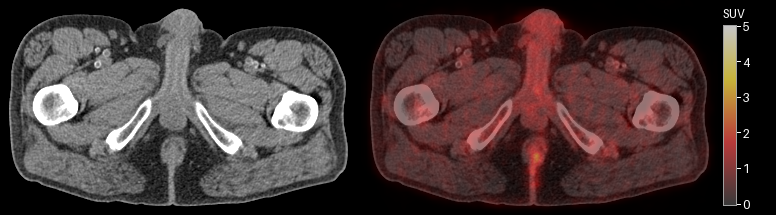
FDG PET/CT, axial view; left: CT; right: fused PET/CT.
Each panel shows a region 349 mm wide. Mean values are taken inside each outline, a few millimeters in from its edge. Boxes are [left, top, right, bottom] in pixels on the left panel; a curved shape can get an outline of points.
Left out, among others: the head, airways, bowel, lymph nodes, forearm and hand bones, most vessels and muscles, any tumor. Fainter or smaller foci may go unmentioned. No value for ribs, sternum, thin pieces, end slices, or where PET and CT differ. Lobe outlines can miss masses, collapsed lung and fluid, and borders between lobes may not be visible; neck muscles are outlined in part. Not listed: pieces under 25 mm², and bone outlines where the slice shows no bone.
Pelvic level.
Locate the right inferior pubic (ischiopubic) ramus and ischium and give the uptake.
Outline 148,99 151,106 145,120 120,149 111,149 106,141 109,133 127,124; SUVmean 1.1.
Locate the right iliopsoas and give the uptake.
At [67, 73, 86, 90]; SUVmean 0.8.
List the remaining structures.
Left inferior pubic (ischiopubic) ramus and ischium: outline 194,102 205,108 215,124 239,139 240,146 236,152 229,153 218,146 198,118; SUVmean 0.9
Left gluteus maximus: [204, 137, 328, 193]; SUVmean 0.4
Right gluteus maximus: [24, 128, 142, 190]; SUVmean 0.5
Left femur: [271, 91, 317, 131]; SUVmean 0.7
Right femur: [33, 84, 77, 125]; SUVmean 0.7
Left iliopsoas: [268, 84, 284, 98]